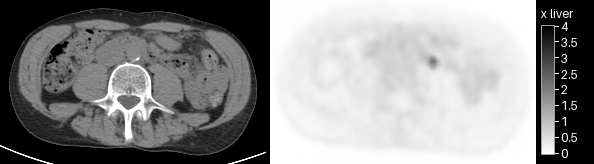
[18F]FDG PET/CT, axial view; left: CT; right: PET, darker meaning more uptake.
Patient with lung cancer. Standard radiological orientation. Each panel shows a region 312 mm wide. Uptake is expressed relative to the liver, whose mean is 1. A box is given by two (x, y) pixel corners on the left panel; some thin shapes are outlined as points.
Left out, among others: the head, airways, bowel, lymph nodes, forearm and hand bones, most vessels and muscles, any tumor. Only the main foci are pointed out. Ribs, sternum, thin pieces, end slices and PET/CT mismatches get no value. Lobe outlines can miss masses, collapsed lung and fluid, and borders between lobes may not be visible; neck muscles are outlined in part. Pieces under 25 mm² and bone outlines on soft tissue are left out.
Abdominal level.
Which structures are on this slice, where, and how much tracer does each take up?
[{"structure": "aorta", "location": "(127, 48)-(141, 59)"}, {"structure": "IVC", "location": "(105, 51)-(125, 65)"}, {"structure": "left paraspinal muscles", "location": "(135, 115)-(184, 145)", "uptake": "about 0.3 x liver"}, {"structure": "right paraspinal muscles", "location": "(73, 110)-(123, 143)", "uptake": "about 0.3 x liver"}, {"structure": "left psoas muscle", "location": "(153, 66)-(180, 105)", "uptake": "about 0.3 x liver"}, {"structure": "right psoas muscle", "location": "(74, 64)-(106, 98)", "uptake": "about 0.4 x liver"}, {"structure": "vertebra", "location": "outline (123, 64) (138, 65) (144, 69) (149, 77) (150, 96) (170, 111) (153, 108) (148, 117) (144, 118) (142, 111) (136, 109) (130, 119) (131, 136) (127, 139) (124, 113) (116, 108) (108, 114) (94, 102) (108, 93) (113, 71)", "uptake": "about 0.6 x liver"}]